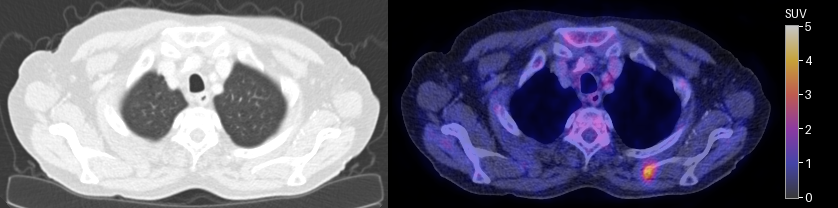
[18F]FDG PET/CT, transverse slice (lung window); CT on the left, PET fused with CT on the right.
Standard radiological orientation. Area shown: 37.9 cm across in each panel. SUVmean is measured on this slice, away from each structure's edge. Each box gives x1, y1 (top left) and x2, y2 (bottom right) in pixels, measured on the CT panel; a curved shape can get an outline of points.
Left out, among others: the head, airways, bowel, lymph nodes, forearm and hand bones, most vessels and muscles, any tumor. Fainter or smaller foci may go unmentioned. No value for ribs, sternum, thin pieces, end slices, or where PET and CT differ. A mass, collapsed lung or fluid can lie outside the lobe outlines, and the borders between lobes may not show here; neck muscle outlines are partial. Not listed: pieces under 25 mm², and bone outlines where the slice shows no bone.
The slice passes through the thoracic inlet.
[{"structure": "upper lobe of the left lung", "location": "x1=214 y1=61 x2=286 y2=146", "uptake": "mean SUV 0.4"}, {"structure": "upper lobe of the right lung", "location": "x1=120 y1=70 x2=187 y2=140", "uptake": "mean SUV 0.4"}, {"structure": "left paraspinal muscles", "location": "x1=200 y1=149 x2=229 y2=171", "uptake": "mean SUV 0.7"}, {"structure": "right paraspinal muscles", "location": "x1=160 y1=146 x2=190 y2=169", "uptake": "mean SUV 0.7"}, {"structure": "left clavicle", "location": "x1=214 y1=42 x2=229 y2=56"}, {"structure": "right clavicle", "location": "x1=161 y1=42 x2=179 y2=57"}, {"structure": "left scapula", "location": "outline 324,128 337,129 339,134 320,143 302,168 303,182 288,182 294,168 289,162 275,162 254,172 267,161 298,157 309,152 317,134", "uptake": "mean SUV 0.8"}, {"structure": "right scapula", "location": "outline 60,122 69,125 84,146 102,154 87,162 96,182 82,181 82,167 68,141 50,132 49,128", "uptake": "mean SUV 1.0"}, {"structure": "sternum", "location": "x1=167 y1=27 x2=223 y2=46"}, {"structure": "vertebrae (parts of two levels)", "location": "x1=186 y1=108 x2=213 y2=114 and x1=171 y1=117 x2=217 y2=163", "uptake": "mean SUV 1.5"}, {"structure": "right ribs", "location": "outline 147,52 152,53 152,63 149,68 137,75 127,86 128,78 136,69 143,53 and x1=106 y1=113 x2=129 y2=134 and x1=174 y1=117 x2=180 y2=126"}, {"structure": "left ribs", "location": "x1=239 y1=47 x2=263 y2=71 and x1=280 y1=81 x2=296 y2=105 and x1=215 y1=118 x2=220 y2=127 and outline 288,129 289,132 283,142 269,151 253,157 236,154 240,149 256,149 264,146"}]
There is a focus of increased uptake in the lower neck or upper chest, left of the midline, next to the left scapula (SUV up to 4.1 here), at x1=251 y1=165 x2=261 y2=178.